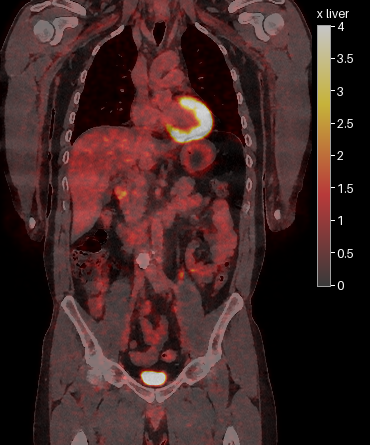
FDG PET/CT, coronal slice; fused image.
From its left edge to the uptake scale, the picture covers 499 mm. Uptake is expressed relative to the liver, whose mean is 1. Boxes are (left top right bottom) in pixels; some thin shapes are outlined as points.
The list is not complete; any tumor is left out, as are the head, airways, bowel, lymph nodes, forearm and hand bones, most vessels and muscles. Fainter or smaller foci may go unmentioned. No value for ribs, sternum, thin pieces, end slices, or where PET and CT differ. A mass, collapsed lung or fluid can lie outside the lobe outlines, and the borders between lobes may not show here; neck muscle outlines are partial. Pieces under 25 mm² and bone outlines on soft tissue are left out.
The plane lies in the middle of the trunk.
[{"structure": "urinary bladder", "location": "(140 371 167 385)", "uptake": "peak above 4 times the liver's mean, the top of the scale"}, {"structure": "gallbladder", "location": "(101 187 111 201)"}, {"structure": "liver", "location": "outline 103,125 129,127 136,135 145,139 151,136 163,142 175,139 181,141 178,145 168,148 156,156 153,164 148,168 140,168 136,158 134,163 123,163 113,171 108,176 107,184 100,195 99,213 92,225 77,236 76,239 71,240 73,187 79,184 73,183 69,169 71,170 71,166 74,165 74,170 77,166 82,169 83,162 86,159 84,161 88,161 92,165 93,162 92,166 96,169 100,166 95,164 95,161 98,164 99,160 97,159 107,162 117,156 115,154 105,155 104,153 103,155 101,153 100,155 95,153 94,155 89,153 84,155 81,151 78,155 76,151 73,151 73,144 83,131 90,127", "uptake": "mean uptake on this slice 1.0 times the whole liver's mean"}, {"structure": "left lower lobe", "location": "(236 132 244 143)"}, {"structure": "right lower lobe", "location": "outline 112,120 113,121 121,121 120,123 118,123 117,124 115,123 100,123 99,124 93,124 90,126 87,126 85,129 81,130 79,133 76,135 75,138 74,138 72,141 71,141 70,139 71,138 72,132 74,130 78,129 79,127 82,127 88,124 97,124 98,122 100,121 111,121"}, {"structure": "right middle lobe", "location": "(74 90 132 129)", "uptake": "mean uptake 0.2 times the liver's"}, {"structure": "left upper lobe", "location": "(182 25 240 133)", "uptake": "mean uptake 0.2 times the liver's"}, {"structure": "right upper lobe", "location": "(83 26 135 90)", "uptake": "mean uptake 0.2 times the liver's"}, {"structure": "pancreas", "location": "(119 184 146 224) and (175 176 195 194)", "uptake": "mean uptake 0.7 times the liver's"}, {"structure": "stomach", "location": "(180 136 216 170)", "uptake": "mean uptake 0.8 times the liver's"}, {"structure": "myocardium", "location": "outline 183,95 195,96 203,102 209,111 210,124 201,133 178,135 171,130 172,126 176,130 190,131 196,130 202,125 202,111 199,106 193,101 180,101", "uptake": "above 4 times the liver's mean, the top of the scale"}, {"structure": "left atrium", "location": "(157 102 176 123)"}, {"structure": "right atrium", "location": "(132 96 156 128)", "uptake": "mean uptake 0.8 times the liver's"}, {"structure": "left ventricle", "location": "(171 101 201 130) and (168 102 172 106)", "uptake": "mean uptake 1.6 times the liver's"}, {"structure": "aorta", "location": "(149 52 179 104) and (151 214 162 253)", "uptake": "mean uptake 0.8 times the liver's"}, {"structure": "left iliac artery", "location": "outline 159,261 165,275 178,287 177,306 181,329 175,313 174,292 158,274"}, {"structure": "right iliac artery", "location": "(129 286 138 319)"}, {"structure": "right common iliac artery", "location": "(141 279 143 285)"}, {"structure": "left common iliac vein", "location": "(144 265 166 293)", "uptake": "mean uptake 0.6 times the liver's"}, {"structure": "left iliac vein", "location": "(180 332 187 351)"}, {"structure": "right iliac vein", "location": "(120 325 128 350)"}, {"structure": "right common iliac vein", "location": "(134 269 142 288)"}, {"structure": "inferior vena cava", "location": "(133 125 151 138) and (136 227 144 245)", "uptake": "mean uptake 1.0 times the liver's"}, {"structure": "portal and splenic vein", "location": "(121 164 146 183) and (170 185 176 193)", "uptake": "mean uptake 0.8 times the liver's"}, {"structure": "pulmonary artery", "location": "(159 69 182 86)", "uptake": "mean uptake 0.9 times the liver's"}, {"structure": "left gluteus medius", "location": "(230 310 253 374)", "uptake": "mean uptake 0.2 times the liver's"}, {"structure": "right gluteus medius", "location": "(49 312 67 386)", "uptake": "mean uptake 0.2 times the liver's"}, {"structure": "left gluteus minimus", "location": "(223 319 239 376)", "uptake": "mean uptake 0.2 times the liver's"}, {"structure": "right gluteus minimus", "location": "(65 320 81 368)", "uptake": "mean uptake 0.3 times the liver's"}, {"structure": "left iliopsoas", "location": "(178 281 227 355) and (207 380 229 413)", "uptake": "mean uptake 0.2 times the liver's"}, {"structure": "right iliopsoas", "location": "(77 281 128 358) and (83 391 97 413)", "uptake": "mean uptake 0.2 times the liver's"}, {"structure": "left ilium, acetabulum and pubic bone", "location": "outline 232,292 237,292 242,296 242,306 235,311 224,327 219,358 209,364 206,374 201,378 191,384 182,381 163,400 156,400 155,390 158,387 165,386 176,379 183,367 191,360 198,356 206,355 212,331", "uptake": "mean uptake 0.4 times the liver's"}, {"structure": "right hip bone", "location": "outline 66,295 72,296 80,318 94,337 101,353 108,360 120,365 140,385 153,390 153,399 146,400 126,384 115,385 111,381 107,381 99,374 98,370 87,363 84,355 85,347 82,344 79,332 61,305 63,297", "uptake": "mean uptake 0.4 times the liver's"}, {"structure": "left clavicle", "location": "(229 0 259 10)", "uptake": "mean uptake 0.4 times the liver's"}, {"structure": "right clavicle", "location": "(52 0 85 14)", "uptake": "mean uptake 0.4 times the liver's"}, {"structure": "left femur", "location": "(222 425 238 444)", "uptake": "mean uptake 0.2 times the liver's"}, {"structure": "right femur", "location": "(87 367 102 385) and (71 429 87 444)"}, {"structure": "left humerus", "location": "(264 11 284 34) and (275 210 279 218)", "uptake": "mean uptake 0.2 times the liver's"}, {"structure": "right humerus", "location": "(34 19 53 40) and (30 217 34 225)", "uptake": "mean uptake 0.1 times the liver's"}, {"structure": "left scapula", "location": "(238 6 270 39) and (272 0 282 3)", "uptake": "mean uptake 0.3 times the liver's"}, {"structure": "right scapula", "location": "(49 11 76 44) and (30 0 50 10)", "uptake": "mean uptake 0.3 times the liver's"}, {"structure": "right ribs", "location": "(110 25 123 36) and (92 46 98 54) and (80 70 86 81) and (74 92 79 103) and (69 112 74 123) and (65 130 70 140) and (63 151 67 163) and (63 177 67 189)"}, {"structure": "left ribs", "location": "(195 24 207 34) and (218 45 225 53) and (230 70 235 79) and (236 92 241 103) and (241 116 246 128) and (244 135 250 145) and (246 156 251 166) and (247 179 250 190) and (246 204 248 209)"}]
There is increased uptake at (119 191 125 198) (peak uptake 2.4 times the liver's mean).